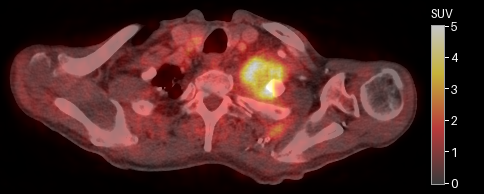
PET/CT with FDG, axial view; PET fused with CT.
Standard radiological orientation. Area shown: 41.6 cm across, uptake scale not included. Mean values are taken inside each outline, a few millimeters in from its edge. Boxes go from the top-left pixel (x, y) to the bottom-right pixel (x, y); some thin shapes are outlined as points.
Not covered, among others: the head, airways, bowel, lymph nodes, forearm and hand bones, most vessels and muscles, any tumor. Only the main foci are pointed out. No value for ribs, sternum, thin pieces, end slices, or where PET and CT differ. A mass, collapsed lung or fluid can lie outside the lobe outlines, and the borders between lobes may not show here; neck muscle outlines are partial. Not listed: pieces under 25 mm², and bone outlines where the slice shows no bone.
Level of the thoracic inlet.
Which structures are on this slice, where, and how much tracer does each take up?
The upper lobe of the right lung is at (154, 65) to (179, 95). Left lobe of the thyroid at (228, 30) to (239, 48). Right lobe of the thyroid: (192, 30) to (207, 52). Left paraspinal muscles (215, 118) to (248, 148): mean SUV 1.1. The right paraspinal muscles are at (172, 115) to (204, 146), mean SUV 1.1. Left clavicle outline (272, 23) (282, 25) (294, 33) (304, 45) (306, 55) (264, 26): mean SUV 0.8. The right clavicle is at outline (131, 26) (136, 27) (134, 32) (90, 72) (54, 75) (60, 55) (86, 57), mean SUV 0.8. Left humerus (360, 69) to (402, 121): mean SUV 0.4. Left scapula, outline (340, 73) (343, 74) (343, 87) (345, 91) (348, 94) (353, 95) (357, 100) (358, 115) (345, 112) (334, 104) (329, 105) (326, 108) (324, 113) (312, 126) (310, 126) (311, 125) (310, 123) (307, 125) (308, 126) (307, 127) (309, 129) (306, 131) (307, 133) (305, 135) (308, 137) (312, 137) (333, 122) (336, 122) (340, 125) (342, 125) (343, 126) (343, 132) (340, 135) (334, 138) (323, 141) (309, 148) (304, 153) (302, 160) (294, 161) (293, 160) (280, 160) (278, 159) (273, 153) (279, 152) (283, 146) (295, 134) (294, 133) (296, 131) (298, 132) (301, 128) (303, 127) (304, 128) (307, 126) (308, 121) (310, 118) (317, 113) (322, 105) (321, 95) (323, 88) (331, 78), mean SUV 1.1. Right scapula outline (53, 97) (70, 102) (106, 131) (116, 124) (118, 103) (135, 141) (130, 144) (93, 143) (78, 121) (52, 104) (50, 99) and (26, 53) to (53, 94): mean SUV 0.8. Vertebrae (parts of two levels), (195, 70) to (233, 92) and outline (198, 92) (207, 93) (202, 103) (209, 112) (214, 112) (227, 96) (250, 115) (247, 118) (227, 112) (220, 115) (211, 130) (208, 151) (205, 149) (205, 119) (199, 112) (182, 112) (182, 105) (191, 101), mean SUV 1.5. The right ribs are at (141, 69) to (156, 80) and (179, 85) to (194, 98) and (132, 101) to (153, 114). Left ribs at (266, 81) to (284, 95) and (236, 96) to (288, 118).
Focal uptake in the chest, left of the midline, next to a left rib, at (241, 57) to (283, 99): peak above the display maximum of SUV 5.